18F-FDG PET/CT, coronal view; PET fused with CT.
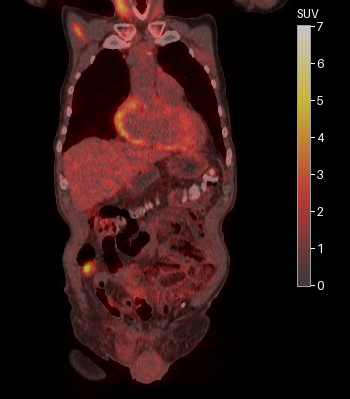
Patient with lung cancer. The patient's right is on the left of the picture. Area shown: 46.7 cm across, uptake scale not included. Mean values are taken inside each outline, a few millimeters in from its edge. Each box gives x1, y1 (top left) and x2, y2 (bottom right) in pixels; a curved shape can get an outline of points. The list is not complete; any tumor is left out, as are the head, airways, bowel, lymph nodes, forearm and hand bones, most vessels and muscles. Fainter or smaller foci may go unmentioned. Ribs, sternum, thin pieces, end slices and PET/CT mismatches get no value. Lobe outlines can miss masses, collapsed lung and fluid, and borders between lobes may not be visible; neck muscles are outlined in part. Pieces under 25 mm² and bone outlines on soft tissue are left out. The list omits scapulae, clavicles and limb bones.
The plane lies in the front part of the trunk.
[{"structure": "liver", "location": "x1=62 y1=139 x2=167 y2=211", "uptake": "SUVmean 1.8"}, {"structure": "right middle lobe", "location": "x1=64 y1=101 x2=122 y2=149", "uptake": "SUVmean 0.7"}, {"structure": "left upper lobe", "location": "outline 170,43 182,43 190,57 204,69 216,101 216,113 218,114 218,125 220,126 224,154 215,145 214,137 203,114 192,106 183,86 171,74 165,72 158,63 158,49 162,49", "uptake": "SUVmean 0.5"}, {"structure": "right upper lobe", "location": "x1=72 y1=51 x2=127 y2=110", "uptake": "SUVmean 0.5"}, {"structure": "stomach", "location": "x1=167 y1=154 x2=206 y2=177 and x1=126 y1=165 x2=158 y2=192", "uptake": "SUVmean 1.1"}, {"structure": "myocardium", "location": "x1=161 y1=107 x2=206 y2=145", "uptake": "SUVmean 1.8"}, {"structure": "right atrium", "location": "x1=114 y1=97 x2=146 y2=143", "uptake": "SUVmean 2.2"}, {"structure": "left ventricle", "location": "x1=177 y1=114 x2=202 y2=143", "uptake": "SUVmean 2.2"}, {"structure": "right ventricle", "location": "x1=144 y1=94 x2=183 y2=147", "uptake": "SUVmean 1.5"}, {"structure": "aorta", "location": "x1=131 y1=54 x2=155 y2=108", "uptake": "SUVmean 1.3"}, {"structure": "pulmonary artery", "location": "x1=156 y1=73 x2=181 y2=95", "uptake": "SUVmean 1.3"}, {"structure": "right ribs", "location": "x1=104 y1=34 x2=121 y2=48 and x1=90 y1=56 x2=94 y2=63 and x1=76 y1=73 x2=79 y2=80 and x1=69 y1=86 x2=73 y2=93 and x1=67 y1=107 x2=70 y2=115 and x1=62 y1=127 x2=65 y2=134 and x1=57 y1=142 x2=61 y2=151 and x1=60 y1=174 x2=66 y2=188"}, {"structure": "left ribs", "location": "x1=166 y1=32 x2=178 y2=42 and x1=188 y1=49 x2=192 y2=57 and x1=205 y1=66 x2=208 y2=72 and x1=211 y1=81 x2=215 y2=87 and x1=217 y1=107 x2=220 y2=115 and x1=222 y1=127 x2=226 y2=136 and x1=226 y1=148 x2=230 y2=164"}]
Focal uptake in the lower neck, right of the midline, at x1=115 y1=0 x2=127 y2=16: peak SUV 4.5 in this picture. There is a focus of increased uptake in the chest, right of the midline (peak SUV 3.8 in this picture), at x1=73 y1=24 x2=81 y2=36.
Further areas of uptake in the abdomen or pelvis: x1=84 y1=262 x2=90 y2=271; peak SUV 6.3 in this picture.